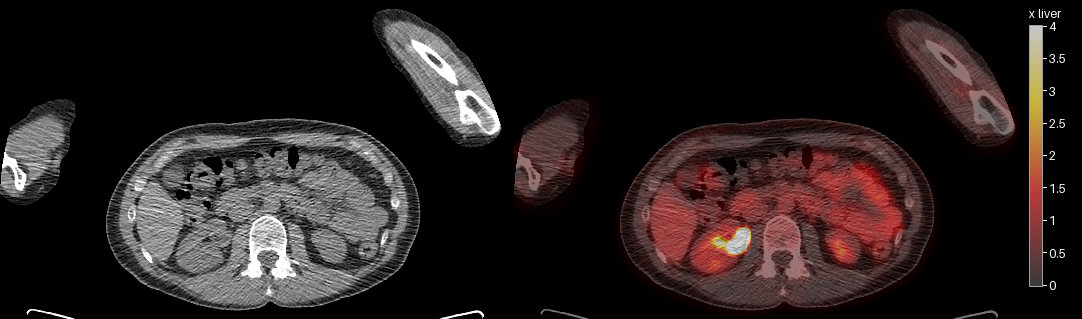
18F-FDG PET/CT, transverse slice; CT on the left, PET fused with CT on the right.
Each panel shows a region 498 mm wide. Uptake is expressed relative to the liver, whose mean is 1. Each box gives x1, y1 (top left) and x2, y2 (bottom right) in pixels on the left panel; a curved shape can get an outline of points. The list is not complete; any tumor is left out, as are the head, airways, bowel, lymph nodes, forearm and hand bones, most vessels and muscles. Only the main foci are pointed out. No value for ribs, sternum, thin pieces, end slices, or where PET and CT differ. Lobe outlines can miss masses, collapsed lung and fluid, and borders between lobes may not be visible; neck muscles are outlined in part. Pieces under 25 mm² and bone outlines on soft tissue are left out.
The slice passes through the abdomen.
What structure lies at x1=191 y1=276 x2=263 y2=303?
Right deep back muscles, mean uptake 0.2 times the liver's.
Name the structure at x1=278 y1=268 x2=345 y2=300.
Left deep back muscles, mean uptake 0.2 times the liver's.
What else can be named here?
Right kidney: x1=175 y1=220 x2=225 y2=272; mean uptake 1.4 times the liver's
Gallbladder: x1=163 y1=164 x2=185 y2=186; mean uptake 0.5 times the liver's
Vertebrae (parts of two levels): x1=241 y1=215 x2=297 y2=275 and x1=251 y1=267 x2=260 y2=277 and x1=272 y1=267 x2=282 y2=277; mean uptake 0.7 times the liver's
Inferior vena cava: x1=229 y1=203 x2=252 y2=220
Aorta: x1=262 y1=195 x2=280 y2=213; mean uptake 0.8 times the liver's
Left psoas: x1=289 y1=224 x2=305 y2=258; mean uptake 0.2 times the liver's
Right psoas: x1=232 y1=227 x2=245 y2=260; mean uptake 0.3 times the liver's
Left kidney: x1=312 y1=229 x2=347 y2=263; mean uptake 1.2 times the liver's
Liver: x1=136 y1=180 x2=185 y2=260; here 0.9 times the whole liver's mean
Left rib: x1=381 y1=233 x2=387 y2=243
Right ribs: x1=129 y1=208 x2=134 y2=218 and x1=143 y1=248 x2=151 y2=261
Right humerus: x1=3 y1=154 x2=25 y2=189
On PET there is increased uptake at x1=197 y1=227 x2=236 y2=254, in or next to the right kidney (peak over 4 x liver, where the scale ends).